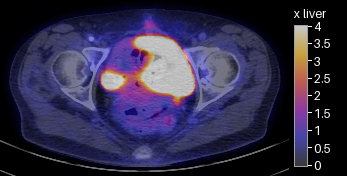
PET/CT with FDG, transverse slice; fused image.
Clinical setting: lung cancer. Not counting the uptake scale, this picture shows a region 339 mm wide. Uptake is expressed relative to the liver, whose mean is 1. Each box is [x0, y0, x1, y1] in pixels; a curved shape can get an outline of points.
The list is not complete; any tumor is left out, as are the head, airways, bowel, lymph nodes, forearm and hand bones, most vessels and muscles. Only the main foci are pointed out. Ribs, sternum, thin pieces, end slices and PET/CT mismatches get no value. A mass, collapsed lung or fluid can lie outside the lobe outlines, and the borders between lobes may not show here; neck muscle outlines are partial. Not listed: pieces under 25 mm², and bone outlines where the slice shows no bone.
The slice passes through the pelvis.
Anatomy and uptake:
Urinary bladder: outline 161,39 173,43 186,71 179,74 167,89 145,92 163,71 170,73 177,68 177,63 160,49 157,42; peak above 4 times the liver's mean, the top of the scale
Left external iliac or femoral artery: [199, 33, 205, 39]
Right external iliac or femoral artery: [87, 35, 93, 41]
Left external iliac or femoral vein: [191, 39, 198, 45]
Right external iliac or femoral vein: [94, 39, 100, 45]
Left gluteus maximus: outline 260,91 260,102 245,125 193,147 171,150 172,142 187,130; mean uptake 0.3 times the liver's
Right gluteus maximus: outline 30,97 40,99 61,112 97,127 114,140 121,151 109,152 43,130 31,111 28,103; mean uptake 0.3 times the liver's
Left gluteus medius: [243, 61, 266, 97]; mean uptake 0.3 times the liver's
Right gluteus medius: [22, 63, 39, 94]
Left gluteus minimus: [237, 56, 253, 90]
Right gluteus minimus: [34, 66, 53, 89]
Left iliopsoas: [204, 33, 230, 47]; mean uptake 0.4 times the liver's
Right iliopsoas: [60, 32, 85, 47]; mean uptake 0.4 times the liver's
Left hip bone around the acetabulum: outline 195,47 213,49 203,71 212,81 230,84 232,87 197,111 199,83 185,53 186,49; mean uptake 0.4 times the liver's
Right hip bone around the acetabulum: outline 90,47 101,48 107,52 96,69 91,84 93,109 75,101 62,90 64,86 81,80 86,67 81,53 83,49; mean uptake 0.5 times the liver's
Coccyx or lowest sacrum: [135, 147, 150, 158]
Left femur: [204, 50, 239, 87]; mean uptake 0.2 times the liver's
Right femur: [51, 50, 87, 87]; mean uptake 0.2 times the liver's
Increased uptake in or close to the urinary bladder lies at [100, 34, 195, 104]; peak above 4 times the liver's mean, the top of the scale.